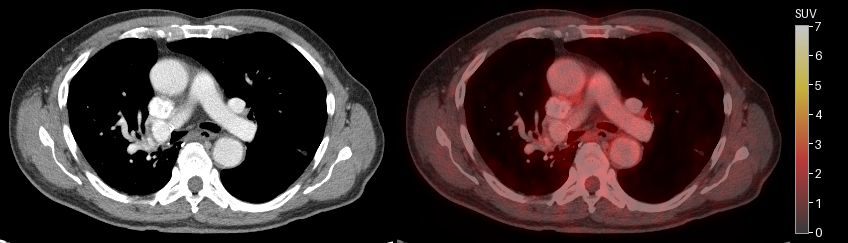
[18F]FDG PET/CT, transverse slice; left: CT; right: fused PET/CT.
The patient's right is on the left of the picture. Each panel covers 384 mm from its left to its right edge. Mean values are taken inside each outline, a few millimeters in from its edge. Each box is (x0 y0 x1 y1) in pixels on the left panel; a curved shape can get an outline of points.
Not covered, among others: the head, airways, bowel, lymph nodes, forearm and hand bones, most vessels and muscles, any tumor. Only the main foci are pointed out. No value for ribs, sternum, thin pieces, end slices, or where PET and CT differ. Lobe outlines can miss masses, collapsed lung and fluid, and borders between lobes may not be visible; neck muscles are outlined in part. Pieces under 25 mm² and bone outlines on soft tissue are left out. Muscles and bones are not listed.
Thoracic level.
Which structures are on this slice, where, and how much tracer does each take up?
Left lower lobe (221 153 302 203): SUVmean about 0.4. The right lower lobe is at (74 136 179 193), SUVmean about 0.6. Right middle lobe at (124 131 134 138). Left upper lobe, (169 33 327 169), SUVmean about 0.4. Right upper lobe (67 39 156 138): SUVmean about 0.4. Aorta, (151 59 188 93) and (212 137 242 167), SUVmean about 1.6. Pulmonary artery, outline 201,71 213,77 214,86 226,106 253,123 256,129 251,138 240,138 221,127 199,102 193,103 190,115 177,126 158,129 160,123 168,122 186,102 192,80, SUVmean about 1.8.